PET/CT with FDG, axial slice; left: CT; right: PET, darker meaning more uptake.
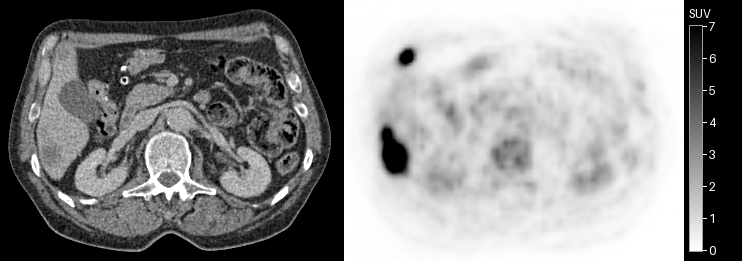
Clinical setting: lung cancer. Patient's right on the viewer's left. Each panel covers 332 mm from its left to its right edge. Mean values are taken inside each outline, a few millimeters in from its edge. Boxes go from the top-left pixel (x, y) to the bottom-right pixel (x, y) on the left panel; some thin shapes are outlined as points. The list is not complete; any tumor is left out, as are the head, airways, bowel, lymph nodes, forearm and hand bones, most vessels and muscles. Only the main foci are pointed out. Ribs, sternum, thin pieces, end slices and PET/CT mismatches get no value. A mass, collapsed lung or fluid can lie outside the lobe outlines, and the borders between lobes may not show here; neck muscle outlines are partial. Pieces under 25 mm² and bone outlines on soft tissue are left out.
Abdomen.
On this slice:
Gallbladder: (58, 79) to (97, 121); mean SUV 1.2
Left kidney: (220, 147) to (270, 197); mean SUV 2.3
Right kidney: (75, 148) to (127, 195); mean SUV 2.2
Liver: outline (63, 44) (70, 44) (76, 54) (76, 78) (60, 87) (57, 100) (84, 122) (88, 130) (87, 143) (65, 170) (63, 144) (53, 136) (44, 121) (38, 123) (52, 78) (52, 64) (62, 67) (72, 58) (70, 48) (58, 48) and (51, 175) to (62, 178); mean SUV 1.9
Pancreas: (126, 84) to (173, 109); mean SUV 1.9
Aorta: (166, 107) to (191, 130); mean SUV 2.0
IVC: (132, 108) to (156, 129); mean SUV 1.4
Left paraspinal muscles: (175, 196) to (245, 232); mean SUV 0.7
Right paraspinal muscles: (88, 199) to (164, 234); mean SUV 0.8
Left psoas muscle: (195, 153) to (202, 175)
Right psoas muscle: (137, 168) to (142, 177)
Vertebra: (123, 132) to (215, 200); mean SUV 3.0
Right ribs: (29, 104) to (39, 118) and (32, 154) to (37, 173) and (58, 191) to (73, 206) and (80, 199) to (94, 203)
Left ribs: (289, 76) to (301, 89) and (294, 104) to (307, 115) and (305, 148) to (311, 169) and (272, 187) to (287, 203)
There is increased uptake at (36, 125) to (64, 174) and (54, 48) to (70, 65) (brightest of these: peak above the display maximum of SUV 7).